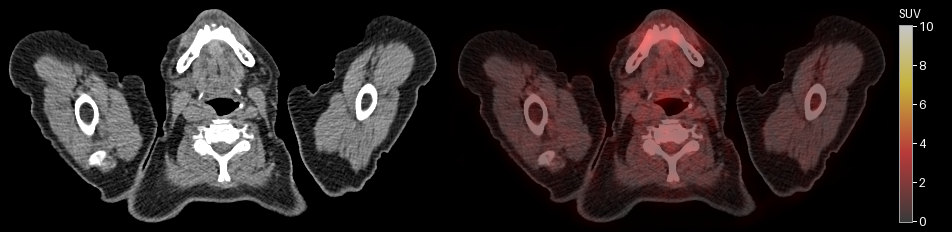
PET/CT with FDG, transverse slice; left: CT; right: fused PET/CT.
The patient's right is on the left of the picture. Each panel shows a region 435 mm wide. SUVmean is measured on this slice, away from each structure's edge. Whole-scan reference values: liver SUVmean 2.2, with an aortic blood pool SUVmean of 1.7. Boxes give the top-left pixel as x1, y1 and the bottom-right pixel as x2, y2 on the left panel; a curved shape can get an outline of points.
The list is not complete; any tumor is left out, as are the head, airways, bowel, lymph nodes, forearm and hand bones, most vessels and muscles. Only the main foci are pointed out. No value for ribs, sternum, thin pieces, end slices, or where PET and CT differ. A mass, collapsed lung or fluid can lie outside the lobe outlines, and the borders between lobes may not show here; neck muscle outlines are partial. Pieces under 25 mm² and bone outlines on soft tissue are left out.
Level of the middle cervical spine.
[{"structure": "left paraspinal muscles (part)", "location": "x1=229 y1=155 x2=248 y2=177", "uptake": "mean SUV 1.3"}, {"structure": "right paraspinal muscles (part)", "location": "x1=188 y1=157 x2=213 y2=177", "uptake": "mean SUV 1.1"}, {"structure": "left humerus", "location": "x1=355 y1=84 x2=376 y2=120", "uptake": "mean SUV 1.3"}, {"structure": "right humerus", "location": "x1=75 y1=94 x2=98 y2=136", "uptake": "mean SUV 1.2"}, {"structure": "right scapula", "location": "x1=89 y1=152 x2=105 y2=165"}, {"structure": "cervical vertebrae (parts of two levels)", "location": "x1=199 y1=125 x2=253 y2=140 and outline 197,140 204,140 206,145 222,157 232,151 240,141 247,141 248,148 236,151 225,161 228,179 219,180 219,160 207,151 200,153 196,150 194,145", "uptake": "mean SUV 1.7"}]
A focus of increased uptake lies at the level of the middle of the neck, over 4 cm in front of the spine, at x1=191 y1=33 x2=203 y2=48; SUV up to 3.8 here. There is a focus of increased uptake at the level of the middle of the neck, over 4 cm in front of the spine, near the midline (SUV up to 3.2 here), at x1=224 y1=34 x2=227 y2=41.